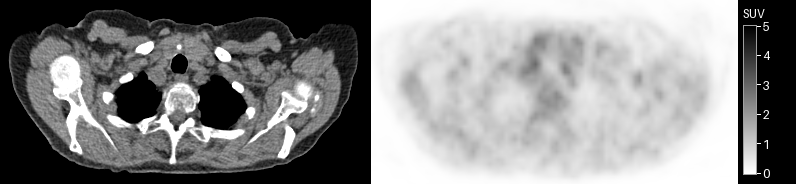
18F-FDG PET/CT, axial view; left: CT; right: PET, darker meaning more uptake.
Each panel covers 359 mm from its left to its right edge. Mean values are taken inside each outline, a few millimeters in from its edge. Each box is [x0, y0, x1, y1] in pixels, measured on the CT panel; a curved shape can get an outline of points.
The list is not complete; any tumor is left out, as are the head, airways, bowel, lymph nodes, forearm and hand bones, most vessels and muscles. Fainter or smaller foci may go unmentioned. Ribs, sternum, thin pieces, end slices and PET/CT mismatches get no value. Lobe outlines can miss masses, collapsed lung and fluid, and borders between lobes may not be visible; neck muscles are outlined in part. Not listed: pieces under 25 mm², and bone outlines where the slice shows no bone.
Level of the thoracic inlet.
The left upper lobe is at [199, 78, 244, 128], SUVmean about 0.6. Right upper lobe, [117, 73, 159, 120], SUVmean about 0.7. Left thyroid lobe, [183, 39, 203, 59], SUVmean about 1.8. The right thyroid lobe is at [164, 42, 182, 59]. The left deep back muscles are at [179, 135, 202, 154], SUVmean about 1.2. Right deep back muscles, [139, 130, 170, 154], SUVmean about 1.2. Left clavicle: [215, 47, 230, 61]. Right clavicle: [136, 42, 153, 54]. Left humerus at [293, 82, 319, 102]. Right humerus [50, 55, 81, 87]: SUVmean about 0.7. Left scapula, outline 286,91 303,98 307,106 288,116 287,124 294,138 287,154 279,157 284,139 283,127 276,125 261,132 268,128 267,124, SUVmean about 0.9. Right scapula, outline 78,84 81,84 80,92 87,108 100,125 99,129 87,126 83,119 77,123 75,135 80,153 70,148 71,137 66,121 71,106 54,93 54,88, SUVmean about 0.9. Vertebrae (parts of three levels), [174, 83, 189, 88] and [165, 89, 195, 111] and outline 162,115 165,115 174,132 179,132 180,126 192,118 193,126 201,129 207,140 200,140 186,128 176,141 173,150 175,162 171,163 173,143 168,130 159,128 143,132 142,129 146,124 158,121, SUVmean about 1.9. Right ribs: [120, 73, 132, 82] and [103, 92, 113, 103] and [108, 117, 148, 128]. The left ribs are at [233, 83, 242, 92] and [246, 107, 253, 117] and [209, 130, 242, 139].